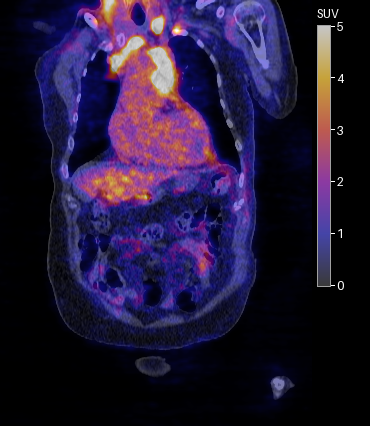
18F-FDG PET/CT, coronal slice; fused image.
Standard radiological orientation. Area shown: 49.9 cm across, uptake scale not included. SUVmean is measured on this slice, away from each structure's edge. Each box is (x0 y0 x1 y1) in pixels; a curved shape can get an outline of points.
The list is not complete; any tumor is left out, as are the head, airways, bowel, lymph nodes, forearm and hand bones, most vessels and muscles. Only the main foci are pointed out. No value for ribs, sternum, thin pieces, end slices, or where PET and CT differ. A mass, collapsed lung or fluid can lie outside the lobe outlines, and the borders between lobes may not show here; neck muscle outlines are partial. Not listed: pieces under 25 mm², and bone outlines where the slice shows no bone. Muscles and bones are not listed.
The plane lies in the front part of the trunk.
The liver is at (72 161 185 202), mean SUV 2.5. Lower lobe of the left lung: (218 150 239 170). Middle lobe of the right lung (68 107 114 174): mean SUV 0.4, well below the liver. The upper lobe of the left lung is at (169 38 234 157), mean SUV 0.5, well below the liver. Upper lobe of the right lung, (79 53 118 117), mean SUV 0.6, well below the liver. Stomach with its contents (169 173 198 190) and (139 184 166 204): mean SUV 1.6; in or next to it: SUV up to 4.7 here. The left lobe of the thyroid is at (136 9 153 35), mean SUV 1.6, below the liver. Right lobe of the thyroid (123 11 135 35): mean SUV 1.9, below the liver. The heart muscle is at outline 174,109 193,109 203,116 208,129 209,151 206,159 201,164 185,164 173,157 162,144 157,134 157,131 163,131 168,135 172,144 188,160 196,160 200,157 204,141 202,140 202,131 197,120 189,113 182,113 171,119 163,117 164,114, mean SUV 2.4, similar to the liver. Right atrium, (108 109 146 159), mean SUV 2.3, similar to the liver. Left ventricle (157 114 203 159): mean SUV 2.3, similar to the liver. Right ventricle, (140 131 184 166), mean SUV 2.3, similar to the liver. Aorta (121 56 157 127): mean SUV 2.6, similar to the liver. Pulmonary artery, (148 81 166 106), mean SUV 2.6, similar to the liver.
An area of increased uptake lies in the chest, near the midline, next to the aorta and the pulmonary artery, covering (146 47 175 93); peak above the display maximum of SUV 5. Increased uptake in the chest, right of the midline, next to the upper lobe of the right lung covers (110 36 144 72) (peak above the display maximum of SUV 5). A focus of increased uptake lies in the lower neck or upper chest, near the midline, next to the left lobe of the thyroid, at (151 15 163 35); peak above the display maximum of SUV 5. A focus of increased uptake lies in the lower neck, right of the midline, at (102 0 115 22); peak above the display maximum of SUV 5. Focal uptake in the lower neck or upper chest, left of the midline, next to a left rib, at (173 26 179 33): peak above the display maximum of SUV 5. There is a focus of increased uptake in the lower neck, right of the midline (SUV up to 3.9 here), at (125 0 130 3).